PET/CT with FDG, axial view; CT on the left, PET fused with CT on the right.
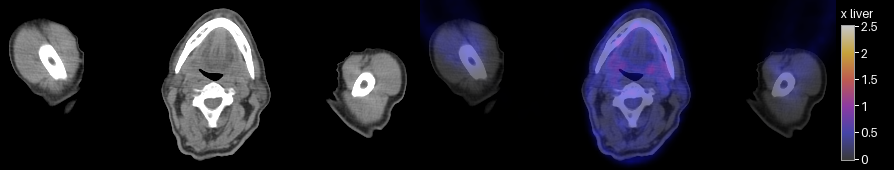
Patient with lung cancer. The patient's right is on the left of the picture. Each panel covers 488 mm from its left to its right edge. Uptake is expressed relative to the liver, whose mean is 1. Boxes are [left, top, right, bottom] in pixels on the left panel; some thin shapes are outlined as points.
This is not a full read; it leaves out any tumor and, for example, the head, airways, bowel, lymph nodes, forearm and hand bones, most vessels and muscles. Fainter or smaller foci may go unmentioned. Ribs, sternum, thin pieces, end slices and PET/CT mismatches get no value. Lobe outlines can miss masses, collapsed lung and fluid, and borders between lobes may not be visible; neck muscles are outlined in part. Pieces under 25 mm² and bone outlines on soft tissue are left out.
Level of the upper cervical spine.
Anatomy and uptake:
- Left humerus: [352, 72, 374, 96]; about 0.3 x liver
- Right humerus: [40, 45, 65, 78]; about 0.3 x liver
- Cervical vertebrae (parts of two levels): [193, 83, 234, 105] and [198, 105, 223, 127]; about 0.5 x liver